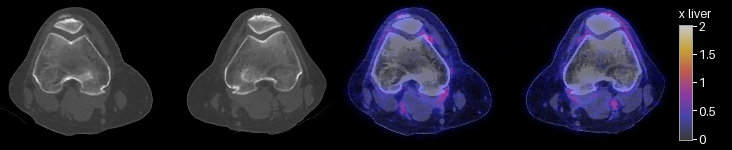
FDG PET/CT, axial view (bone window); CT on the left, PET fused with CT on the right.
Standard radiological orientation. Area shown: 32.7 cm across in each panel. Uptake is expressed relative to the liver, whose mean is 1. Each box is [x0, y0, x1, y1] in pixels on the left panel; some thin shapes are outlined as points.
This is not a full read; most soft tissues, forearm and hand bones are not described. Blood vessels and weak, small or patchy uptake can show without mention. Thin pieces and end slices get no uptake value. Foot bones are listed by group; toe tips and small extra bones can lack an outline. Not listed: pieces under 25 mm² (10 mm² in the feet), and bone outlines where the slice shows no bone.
Level of the knees.
Anatomy and uptake:
- Left femur: [225, 29, 302, 96]; mean uptake 0.1 times the liver's
- Right femur: [33, 31, 110, 96]; mean uptake 0.1 times the liver's
- Left patella: [248, 12, 281, 34]; mean uptake 0.2 times the liver's
- Right patella: [53, 14, 82, 34]; mean uptake 0.2 times the liver's